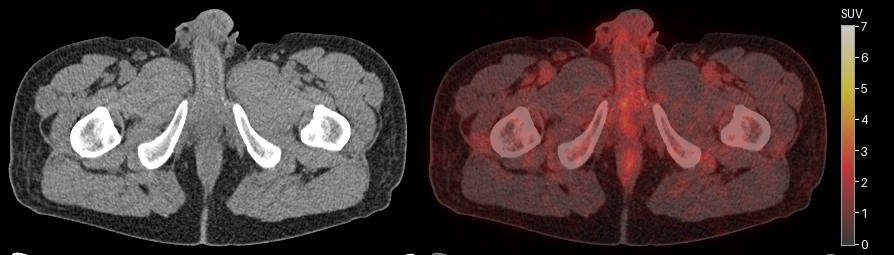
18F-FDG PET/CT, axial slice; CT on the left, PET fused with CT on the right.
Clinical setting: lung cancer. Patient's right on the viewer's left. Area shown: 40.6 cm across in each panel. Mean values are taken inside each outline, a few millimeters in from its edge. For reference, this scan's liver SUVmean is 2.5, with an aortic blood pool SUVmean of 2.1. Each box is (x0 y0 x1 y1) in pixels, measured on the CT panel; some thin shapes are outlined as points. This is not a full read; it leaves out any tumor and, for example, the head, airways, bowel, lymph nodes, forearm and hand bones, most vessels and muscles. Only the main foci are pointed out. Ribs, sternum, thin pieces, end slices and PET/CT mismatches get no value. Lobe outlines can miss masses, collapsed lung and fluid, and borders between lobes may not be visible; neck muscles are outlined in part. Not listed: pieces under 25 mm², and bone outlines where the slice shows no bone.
The slice passes through the pelvis.
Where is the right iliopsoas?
At (95 89 115 105).
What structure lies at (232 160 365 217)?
Left gluteus maximus, SUVmean 0.7.
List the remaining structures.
Left femur: (301 105 350 150); SUVmean 1.1
Left iliopsoas: (304 89 318 102)
Left inferior pubic (ischiopubic) ramus and ischium: outline 233,104 241,107 259,137 280,149 280,157 274,165 262,166 253,159 236,125; SUVmean 1.3
Right inferior pubic (ischiopubic) ramus and ischium: outline 182,101 186,101 186,116 171,154 161,165 147,168 139,159 138,147 164,133; SUVmean 1.3
Right femur: (70 107 120 158); SUVmean 1.1
Right gluteus maximus: (48 161 181 214); SUVmean 0.6